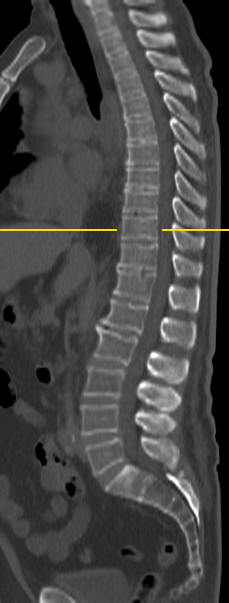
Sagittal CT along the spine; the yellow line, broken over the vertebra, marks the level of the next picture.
The line runs through the body of T10.
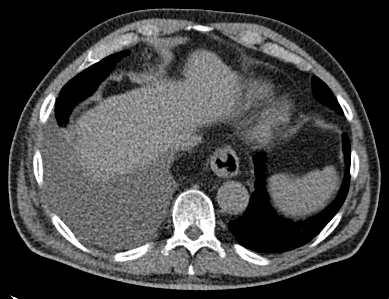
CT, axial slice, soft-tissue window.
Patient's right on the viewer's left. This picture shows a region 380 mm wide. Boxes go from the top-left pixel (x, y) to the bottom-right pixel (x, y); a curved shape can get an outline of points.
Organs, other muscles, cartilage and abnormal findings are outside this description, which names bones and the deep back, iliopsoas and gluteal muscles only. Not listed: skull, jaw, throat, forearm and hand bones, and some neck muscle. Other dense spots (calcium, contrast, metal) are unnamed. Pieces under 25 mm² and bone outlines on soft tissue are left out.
[{"structure": "T10 vertebra", "location": "(165, 190) to (224, 255)"}, {"structure": "left 7th rib", "location": "(337, 96) to (352, 118)"}, {"structure": "left 8th rib", "location": "(351, 151) to (358, 175)"}, {"structure": "left 9th rib", "location": "(313, 213) to (341, 244)"}, {"structure": "left 10th rib", "location": "(234, 245) to (268, 264)"}, {"structure": "right 6th rib", "location": "(83, 53) to (96, 66)"}, {"structure": "right 7th rib", "location": "(40, 94) to (54, 120)"}, {"structure": "right 8th rib", "location": "(34, 151) to (41, 181)"}, {"structure": "right 9th rib", "location": "(51, 214) to (85, 249)"}, {"structure": "right 10th rib", "location": "(114, 244) to (151, 260)"}, {"structure": "sternum", "location": "(196, 26) to (207, 30)"}, {"structure": "left deep back muscles", "location": "(197, 251) to (251, 275)"}, {"structure": "right deep back muscles", "location": "(137, 250) to (187, 272)"}]